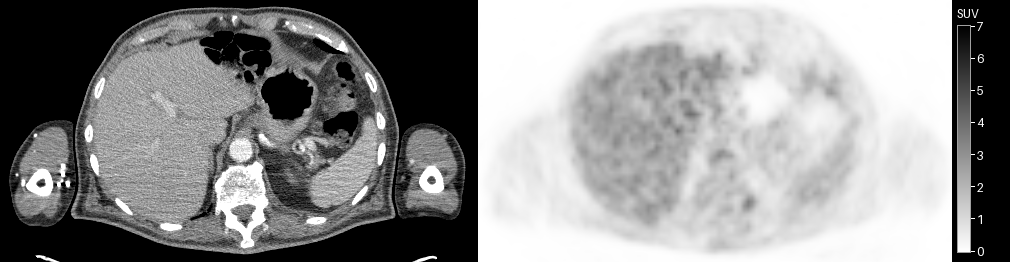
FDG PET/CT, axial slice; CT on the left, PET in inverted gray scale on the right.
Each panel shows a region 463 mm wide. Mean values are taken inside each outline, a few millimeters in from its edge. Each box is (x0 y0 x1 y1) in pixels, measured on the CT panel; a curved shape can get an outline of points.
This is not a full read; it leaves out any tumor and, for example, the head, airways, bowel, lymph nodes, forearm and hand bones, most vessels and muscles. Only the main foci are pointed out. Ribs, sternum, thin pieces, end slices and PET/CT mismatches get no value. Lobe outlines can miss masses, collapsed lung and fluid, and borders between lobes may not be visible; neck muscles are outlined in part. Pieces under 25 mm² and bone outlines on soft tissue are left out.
Abdomen.
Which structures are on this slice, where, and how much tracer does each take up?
On this slice:
- Right adrenal gland: (209 149 212 171)
- Liver: (95 41 254 220); SUVmean 2.4
- Left upper lobe: (315 40 334 51)
- Pancreas: (309 149 320 168)
- Spleen: (310 117 375 207); SUVmean 1.8, below the liver
- Stomach: (252 64 317 150); SUVmean 0.6, well below the liver
- Aorta: (229 138 252 160); SUVmean 2.2, similar to the liver
- Inferior vena cava: (202 129 224 145); SUVmean 2.0, below the liver
- Portal and splenic vein: (153 92 177 117) and (302 137 314 148)
- Left deep back muscles: (255 215 304 242); SUVmean 0.9
- Right deep back muscles: (189 220 238 242); SUVmean 1.1
- Left humerus: (420 166 443 193); SUVmean 0.5
- Right humerus: (26 168 52 196); SUVmean 0.4
- Vertebrae (parts of two levels): (215 163 266 225) and outline 253,220 263,220 249,232 252,245 242,247 241,243 244,237 240,231 229,227 229,224 237,221 246,229 249,227 250,221; SUVmean 1.6
- Right ribs: (95 78 103 97) and (85 126 92 140) and (90 155 97 173) and (116 200 131 213) and (161 224 180 230)
- Left ribs: (337 41 346 51) and (366 74 375 91) and (376 112 385 128) and (378 144 385 163) and (353 186 366 203) and (307 217 325 223)